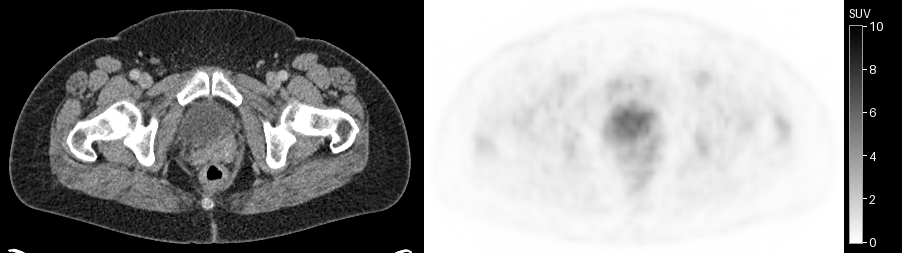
FDG PET/CT, axial view; left: CT; right: PET, darker meaning more uptake.
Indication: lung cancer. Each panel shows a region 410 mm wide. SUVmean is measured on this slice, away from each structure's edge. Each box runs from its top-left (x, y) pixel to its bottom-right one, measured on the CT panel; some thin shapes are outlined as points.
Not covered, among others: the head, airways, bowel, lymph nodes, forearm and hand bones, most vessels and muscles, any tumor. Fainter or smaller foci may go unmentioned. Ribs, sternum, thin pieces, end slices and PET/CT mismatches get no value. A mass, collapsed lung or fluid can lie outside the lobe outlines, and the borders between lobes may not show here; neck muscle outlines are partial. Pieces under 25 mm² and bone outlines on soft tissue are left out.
Pelvic level.
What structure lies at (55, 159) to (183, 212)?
Right gluteus maximus, SUVmean about 0.7.
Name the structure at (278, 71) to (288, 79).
Left femoral artery.
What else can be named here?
Left femoral vein: (267, 73) to (278, 86)
Left acetabulum and ischium: (263, 122) to (295, 167); SUVmean about 1.7
Right femoral vein: (139, 73) to (151, 86)
Right acetabulum and ischium: (124, 119) to (156, 166); SUVmean about 1.5
Coccyx or lowest sacrum: (204, 199) to (212, 207)
Right femur: (67, 101) to (140, 160); SUVmean about 1.0
Right pubic bone: (177, 72) to (207, 105); SUVmean about 2.0
Right femoral artery: (130, 70) to (138, 79)
Urinary bladder: (181, 100) to (235, 143); peak SUV 5.9 in this picture
Right iliopsoas: (101, 76) to (132, 99); SUVmean about 0.9
Left pubic bone: (213, 72) to (241, 106); SUVmean about 1.7
Left femur: (280, 103) to (358, 151); SUVmean about 1.0
Left gluteus maximus: (233, 150) to (363, 213); SUVmean about 0.6
Left iliopsoas: (289, 76) to (322, 104); SUVmean about 0.9